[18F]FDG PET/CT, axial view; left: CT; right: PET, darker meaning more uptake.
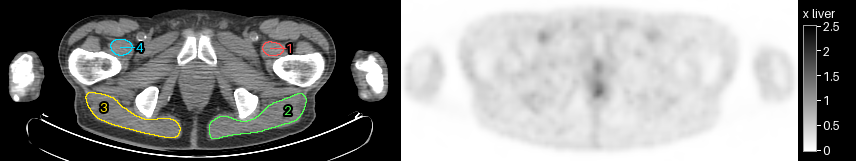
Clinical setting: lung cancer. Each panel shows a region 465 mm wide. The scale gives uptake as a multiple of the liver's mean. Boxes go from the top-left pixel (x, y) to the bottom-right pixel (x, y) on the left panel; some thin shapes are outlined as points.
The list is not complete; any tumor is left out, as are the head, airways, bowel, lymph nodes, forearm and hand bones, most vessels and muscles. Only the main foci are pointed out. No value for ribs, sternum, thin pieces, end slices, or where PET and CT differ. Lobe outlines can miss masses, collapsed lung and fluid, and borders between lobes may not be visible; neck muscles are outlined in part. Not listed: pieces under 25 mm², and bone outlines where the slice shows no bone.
The slice passes through the pelvis.
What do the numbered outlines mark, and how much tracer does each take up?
1: left iliopsoas, mean uptake 0.3 times the liver's
2: left gluteus maximus, mean uptake 0.2 times the liver's
3: right gluteus maximus, mean uptake 0.3 times the liver's
4: right iliopsoas, mean uptake 0.3 times the liver's
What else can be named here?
Right femoral artery: (138, 33) to (143, 39)
Left ischium: (234, 88) to (257, 118); mean uptake 0.4 times the liver's
Left pubic body: (198, 34) to (216, 65); mean uptake 0.5 times the liver's
Right ischium: (136, 86) to (158, 116); mean uptake 0.4 times the liver's
Right pubic body: (177, 36) to (195, 64); mean uptake 0.6 times the liver's
Left femur: (272, 53) to (323, 87); mean uptake 0.2 times the liver's
Right femur: (69, 48) to (122, 84); mean uptake 0.3 times the liver's